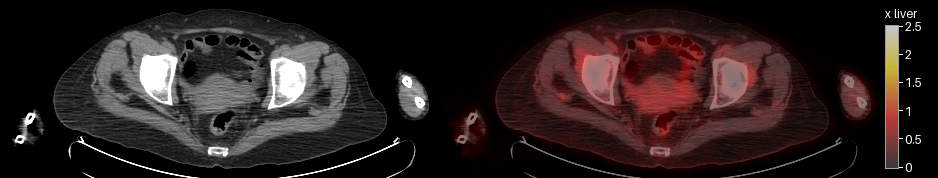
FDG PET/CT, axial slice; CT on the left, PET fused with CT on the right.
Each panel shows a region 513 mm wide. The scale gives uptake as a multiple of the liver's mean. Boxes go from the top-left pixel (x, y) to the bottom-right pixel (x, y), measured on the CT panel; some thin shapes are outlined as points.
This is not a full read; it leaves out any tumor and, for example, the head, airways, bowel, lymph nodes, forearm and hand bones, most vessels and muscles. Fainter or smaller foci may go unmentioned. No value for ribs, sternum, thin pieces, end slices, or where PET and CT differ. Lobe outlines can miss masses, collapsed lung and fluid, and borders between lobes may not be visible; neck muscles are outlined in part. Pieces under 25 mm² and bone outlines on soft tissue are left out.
The slice passes through the pelvis.
Left external iliac or femoral artery: (281, 45) to (288, 49). Right external iliac or femoral artery: (163, 41) to (168, 45). Left external iliac or femoral vein: (271, 49) to (280, 57). Right external iliac or femoral vein: (167, 43) to (174, 51). Left gluteus maximus, outline (329, 112) (336, 114) (336, 120) (326, 128) (285, 133) (249, 150) (238, 149) (239, 143) (249, 132) (266, 122), mean uptake 0.2 times the liver's. Right gluteus maximus outline (101, 96) (182, 126) (198, 142) (199, 148) (194, 149) (146, 123) (111, 113) (100, 105): mean uptake 0.3 times the liver's. Left gluteus medius at (315, 78) to (342, 112). The right gluteus medius is at (95, 53) to (122, 97), mean uptake 0.3 times the liver's. The left gluteus minimus is at outline (327, 68) (331, 70) (331, 76) (326, 85) (310, 100) (304, 102) (305, 94) (320, 78) (323, 70). Right gluteus minimus (118, 56) to (145, 96): mean uptake 0.3 times the liver's. Left iliopsoas (282, 44) to (321, 60): mean uptake 0.3 times the liver's. The right iliopsoas is at (131, 34) to (167, 54), mean uptake 0.4 times the liver's. Left acetabulum (268, 58) to (304, 108): mean uptake 0.3 times the liver's. Right acetabulum (140, 55) to (176, 104): mean uptake 0.4 times the liver's. Coccyx or lowest sacrum: (208, 147) to (227, 155). Left femur: (281, 70) to (302, 88). Right femur at (147, 65) to (166, 81).